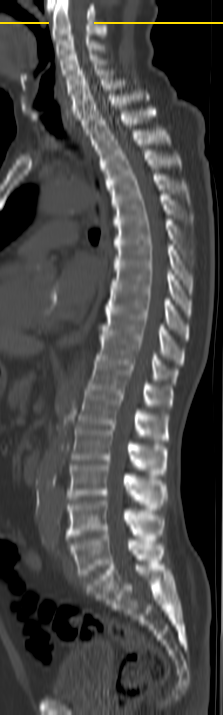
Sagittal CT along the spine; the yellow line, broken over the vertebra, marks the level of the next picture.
The line runs through the body of C2.
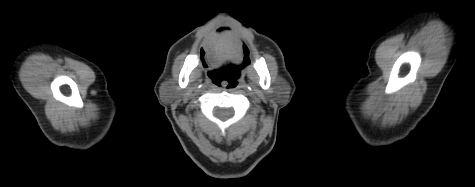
CT, axial slice, soft-tissue window.
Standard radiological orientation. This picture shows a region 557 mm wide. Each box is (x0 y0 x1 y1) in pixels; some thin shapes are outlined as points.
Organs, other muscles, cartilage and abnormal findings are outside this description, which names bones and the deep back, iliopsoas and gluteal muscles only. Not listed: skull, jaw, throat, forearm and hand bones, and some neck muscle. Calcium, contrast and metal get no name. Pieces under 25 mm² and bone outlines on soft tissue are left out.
| Structure | Location |
|---|---|
| C2 vertebra | (199 92 248 128) |
| left humerus | (386 51 420 91) |
| right humerus | (51 76 82 106) |